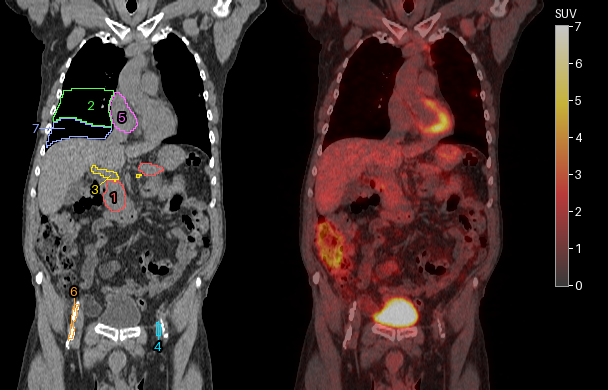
[18F]FDG PET/CT, coronal slice; left: CT; right: fused PET/CT.
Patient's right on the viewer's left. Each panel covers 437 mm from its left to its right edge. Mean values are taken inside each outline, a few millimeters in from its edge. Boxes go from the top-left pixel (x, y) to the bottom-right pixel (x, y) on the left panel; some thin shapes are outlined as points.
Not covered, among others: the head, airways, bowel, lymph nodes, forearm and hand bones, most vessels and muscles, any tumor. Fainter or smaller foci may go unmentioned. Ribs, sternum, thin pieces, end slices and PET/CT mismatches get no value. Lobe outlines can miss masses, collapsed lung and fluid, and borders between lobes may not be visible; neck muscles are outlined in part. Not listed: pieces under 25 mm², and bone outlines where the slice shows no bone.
The plane lies in the middle of the trunk.
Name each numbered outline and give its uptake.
1: pancreas, SUVmean 1.9, similar to the liver
2: right middle lobe, SUVmean 0.4, well below the liver
3: portal and splenic vein, SUVmean 1.4, below the liver
4: left femoral vein
5: right atrium, SUVmean 1.1, below the liver
6: right external iliac or femoral artery
7: right lower lobe, SUVmean 0.3, well below the liver
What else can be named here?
Urinary bladder: (98, 294) to (139, 327); peak above SUV 7, the top of the scale
Gallbladder: (63, 180) to (82, 203); SUVmean 1.0, below the liver
Liver: (37, 139) to (155, 215); SUVmean 1.9
Left lower lobe: outline (201, 122) (207, 122) (209, 156) (204, 149) (188, 141) (163, 141) (174, 139) (178, 133) (184, 131) (187, 127) (196, 126); SUVmean 0.2, well below the liver
Left upper lobe: (154, 36) to (207, 132); SUVmean 0.4, well below the liver
Right upper lobe: (63, 39) to (125, 89); SUVmean 0.3, well below the liver
Stomach: (156, 144) to (185, 170); SUVmean 2.1, similar to the liver
Left thyroid lobe: (133, 0) to (146, 21); SUVmean 0.8, below the liver
Right thyroid lobe: (115, 0) to (132, 21); SUVmean 1.0, below the liver
Myocardium: outline (151, 99) (166, 101) (176, 114) (176, 132) (170, 138) (154, 141) (147, 140) (142, 134) (142, 127) (149, 135) (163, 135) (171, 126) (171, 118) (168, 112) (161, 106) (153, 104); SUVmean 1.9, similar to the liver
Left atrium: (142, 118) to (143, 125)
Left ventricle: (140, 101) to (170, 134); SUVmean 3.1, above the liver
Aorta: (118, 54) to (146, 108); SUVmean 1.2, below the liver
Left external iliac or femoral artery: (159, 311) to (167, 336)
Right external iliac or femoral vein: (75, 309) to (82, 338); SUVmean 0.9, below the liver
Inferior vena cava: (106, 127) to (127, 145); SUVmean 0.8, below the liver
Pulmonary artery: (140, 71) to (158, 93); SUVmean 1.1, below the liver
Left iliopsoas: (173, 287) to (191, 327); SUVmean 0.8
Right iliopsoas: (46, 287) to (66, 329); SUVmean 1.0
Left pubic bone: (120, 326) to (139, 340); SUVmean 1.5
Left ilium: (197, 279) to (199, 284)
Right pubic bone: (95, 322) to (117, 340); SUVmean 1.6
Right ilium: (36, 272) to (41, 282)
Left clavicle: (137, 13) to (162, 36); SUVmean 1.2
Right clavicle: (106, 19) to (128, 38); SUVmean 1.4
Left humerus: (213, 0) to (230, 16); SUVmean 0.5
Right ribs: (96, 32) to (109, 42) and (79, 41) to (85, 48) and (67, 58) to (70, 66) and (60, 73) to (64, 81) and (57, 90) to (61, 98) and (51, 107) to (55, 115) and (45, 124) to (50, 134) and (40, 144) to (44, 155) and (35, 167) to (38, 175) and (31, 187) to (34, 194)
Left ribs: (157, 28) to (170, 40) and (182, 37) to (186, 44) and (194, 54) to (199, 63) and (200, 71) to (204, 80) and (203, 92) to (207, 100) and (206, 111) to (211, 119) and (209, 131) to (213, 141) and (209, 157) to (212, 166) and (211, 176) to (215, 183) and (210, 199) to (214, 207)
A focus of increased uptake lies in the chest, left of the midline, at (147, 47) to (150, 48); peak SUV 2.7 in this picture.
There is also increased uptake at (51, 249) to (63, 263) and (45, 253) to (48, 258) (highest among them: peak SUV 5.0 in this picture), outside the named organs.